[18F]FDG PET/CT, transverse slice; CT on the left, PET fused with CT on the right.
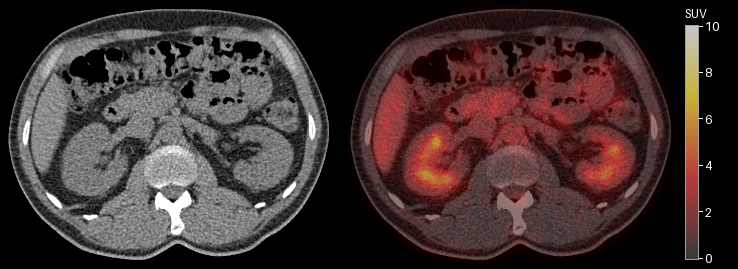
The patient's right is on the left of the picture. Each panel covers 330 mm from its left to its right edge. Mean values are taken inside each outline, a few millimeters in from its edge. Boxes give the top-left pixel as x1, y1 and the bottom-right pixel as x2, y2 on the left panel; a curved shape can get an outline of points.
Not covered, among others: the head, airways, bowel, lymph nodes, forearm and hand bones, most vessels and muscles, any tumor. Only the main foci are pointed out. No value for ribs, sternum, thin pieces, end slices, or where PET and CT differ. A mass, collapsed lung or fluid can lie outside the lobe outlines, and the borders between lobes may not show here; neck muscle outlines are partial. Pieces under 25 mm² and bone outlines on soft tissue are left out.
Abdominal level.
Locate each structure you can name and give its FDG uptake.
Left kidney x1=233 y1=126 x2=292 y2=186: SUVmean about 3.2. Right kidney x1=62 y1=123 x2=126 y2=196: SUVmean about 3.6. Liver, x1=30 y1=75 x2=66 y2=171 and x1=69 y1=43 x2=95 y2=59, SUVmean about 2.6. Pancreas x1=129 y1=87 x2=169 y2=115: SUVmean about 2.7. The aorta is at x1=159 y1=123 x2=182 y2=142, SUVmean about 2.4. The inferior vena cava is at x1=129 y1=115 x2=154 y2=137, SUVmean about 2.0. The left deep back muscles are at x1=183 y1=201 x2=254 y2=240, SUVmean about 0.6. Right deep back muscles x1=89 y1=206 x2=168 y2=243: SUVmean about 0.5. Left psoas, x1=198 y1=158 x2=215 y2=189, SUVmean about 0.7. Right psoas x1=127 y1=163 x2=143 y2=196: SUVmean about 0.6. Vertebrae (parts of two levels) at x1=163 y1=146 x2=182 y2=152 and x1=183 y1=190 x2=191 y2=203 and x1=155 y1=193 x2=162 y2=208 and x1=159 y1=197 x2=186 y2=232. The right ribs are at x1=24 y1=120 x2=29 y2=143 and x1=47 y1=193 x2=60 y2=206 and x1=84 y1=215 x2=95 y2=219. Left ribs: x1=309 y1=113 x2=314 y2=137 and x1=284 y1=183 x2=295 y2=196 and x1=255 y1=203 x2=265 y2=206.
On PET there is increased uptake at x1=258 y1=167 x2=268 y2=179 and x1=267 y1=146 x2=275 y2=154, in or next to the left kidney (brightest of these: peak SUV 5.2 in this picture). On PET there is increased uptake at x1=75 y1=166 x2=108 y2=185 and x1=81 y1=136 x2=98 y2=158, in or next to the right kidney (brightest of these: peak SUV 6.3 in this picture).